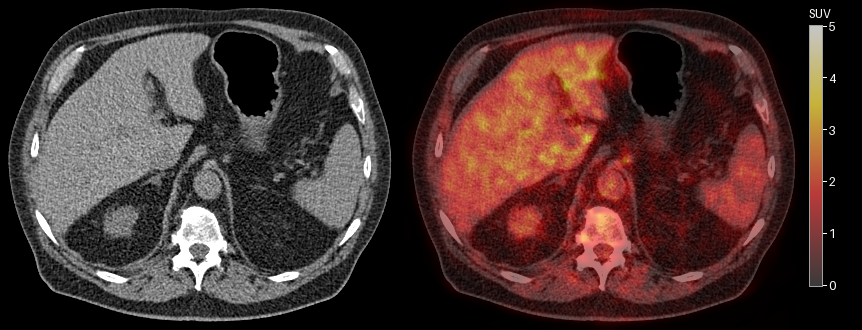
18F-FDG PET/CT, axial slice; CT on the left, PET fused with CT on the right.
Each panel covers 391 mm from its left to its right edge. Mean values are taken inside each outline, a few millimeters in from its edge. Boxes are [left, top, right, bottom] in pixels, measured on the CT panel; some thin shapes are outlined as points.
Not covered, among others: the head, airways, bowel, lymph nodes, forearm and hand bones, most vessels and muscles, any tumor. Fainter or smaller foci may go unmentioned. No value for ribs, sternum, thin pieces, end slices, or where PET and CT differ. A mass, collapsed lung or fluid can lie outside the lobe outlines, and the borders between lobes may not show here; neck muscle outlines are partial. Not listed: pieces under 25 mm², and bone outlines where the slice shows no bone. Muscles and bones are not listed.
Abdomen.
Outlined structures:
Left adrenal gland: [252, 184, 263, 188]
Right adrenal gland: [144, 172, 165, 186]
Right kidney: [103, 206, 137, 237]; SUVmean about 2.0, similar to the liver
Liver: [36, 33, 209, 232]; SUVmean about 2.1
Spleen: [293, 124, 362, 228]; SUVmean about 1.5, below the liver
Stomach: [210, 30, 282, 149]; SUVmean about 0.1, well below the liver
Aorta: [193, 170, 222, 198]; SUVmean about 1.9, similar to the liver
Inferior vena cava: [150, 147, 179, 169]; SUVmean about 2.3, similar to the liver
Portal and splenic vein: [150, 112, 163, 120]